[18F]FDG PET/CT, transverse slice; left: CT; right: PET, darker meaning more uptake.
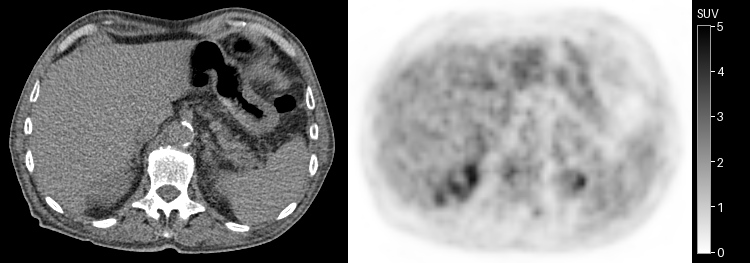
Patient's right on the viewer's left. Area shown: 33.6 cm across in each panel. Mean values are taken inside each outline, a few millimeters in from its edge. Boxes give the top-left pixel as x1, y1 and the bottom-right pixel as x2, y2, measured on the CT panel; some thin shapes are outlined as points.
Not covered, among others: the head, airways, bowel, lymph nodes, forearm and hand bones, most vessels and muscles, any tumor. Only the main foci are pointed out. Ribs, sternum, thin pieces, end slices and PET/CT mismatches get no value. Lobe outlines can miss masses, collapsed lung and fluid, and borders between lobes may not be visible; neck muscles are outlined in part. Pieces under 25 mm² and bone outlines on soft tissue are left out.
Abdominal level.
[{"structure": "left adrenal gland", "location": "x1=203 y1=137 x2=212 y2=163"}, {"structure": "right adrenal gland", "location": "x1=134 y1=141 x2=144 y2=163"}, {"structure": "right kidney", "location": "x1=100 y1=175 x2=128 y2=200"}, {"structure": "liver", "location": "x1=32 y1=40 x2=196 y2=213", "uptake": "SUVmean 1.9"}, {"structure": "pancreas", "location": "x1=220 y1=134 x2=244 y2=159 and x1=214 y1=123 x2=221 y2=129"}, {"structure": "spleen", "location": "x1=216 y1=138 x2=309 y2=223", "uptake": "SUVmean 1.7"}, {"structure": "stomach", "location": "x1=191 y1=40 x2=278 y2=136", "uptake": "SUVmean 1.6"}, {"structure": "aorta", "location": "x1=168 y1=123 x2=193 y2=145", "uptake": "SUVmean 1.7"}, {"structure": "inferior vena cava", "location": "x1=136 y1=120 x2=158 y2=140", "uptake": "SUVmean 1.8"}, {"structure": "portal and splenic vein", "location": "x1=226 y1=154 x2=238 y2=160"}, {"structure": "left deep back muscles", "location": "x1=176 y1=215 x2=228 y2=243", "uptake": "SUVmean 0.7"}, {"structure": "right deep back muscles", "location": "x1=113 y1=214 x2=161 y2=239", "uptake": "SUVmean 0.7"}, {"structure": "vertebrae (parts of two levels)", "location": "x1=133 y1=148 x2=202 y2=219 and x1=153 y1=212 x2=158 y2=218", "uptake": "SUVmean 2.1"}, {"structure": "right ribs", "location": "x1=31 y1=81 x2=38 y2=100 and x1=25 y1=118 x2=30 y2=134 and x1=26 y1=152 x2=33 y2=171 and x1=46 y1=198 x2=62 y2=213 and x1=94 y1=220 x2=115 y2=226"}, {"structure": "left ribs", "location": "x1=306 y1=87 x2=313 y2=108 and x1=311 y1=124 x2=318 y2=139 and x1=310 y1=155 x2=316 y2=176 and x1=277 y1=203 x2=295 y2=219 and x1=226 y1=223 x2=247 y2=231"}]
Increased uptake in or close to the right kidney lies at x1=118 y1=167 x2=127 y2=184; peak SUV 4.6 in this picture.